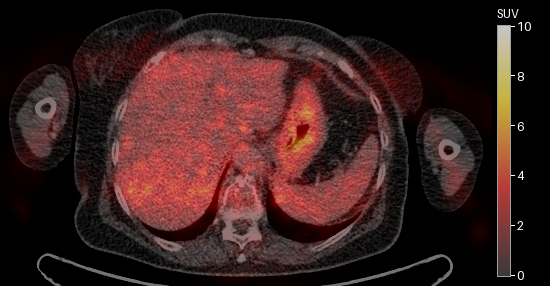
18F-FDG PET/CT, transverse slice; fused image.
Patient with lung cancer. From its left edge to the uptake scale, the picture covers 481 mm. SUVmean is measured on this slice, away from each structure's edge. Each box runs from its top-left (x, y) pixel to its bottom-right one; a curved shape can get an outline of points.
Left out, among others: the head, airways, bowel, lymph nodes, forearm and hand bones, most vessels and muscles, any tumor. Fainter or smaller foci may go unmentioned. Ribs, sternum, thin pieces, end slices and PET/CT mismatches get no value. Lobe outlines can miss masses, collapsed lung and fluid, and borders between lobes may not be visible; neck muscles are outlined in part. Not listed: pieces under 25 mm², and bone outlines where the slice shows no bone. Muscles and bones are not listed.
Level of the lung bases and upper abdomen.
Anatomy and uptake:
Liver: (118, 50) to (287, 230); SUVmean 2.6
Left lower lobe: outline (268, 194) (279, 210) (297, 223) (330, 227) (351, 222) (324, 239) (310, 242) (292, 239) (269, 222); SUVmean 0.6, well below the liver
Right lower lobe: outline (214, 195) (216, 208) (213, 217) (196, 236) (182, 240) (168, 239) (151, 231) (176, 232) (190, 227) (206, 213)
Spleen: (272, 135) to (378, 223); SUVmean 2.3 away from the focus, similar to the liver
Stomach: (266, 80) to (327, 176); SUVmean 3.7; in or next to it: peak SUV 6.0 in this picture
Aorta: (234, 144) to (264, 173); SUVmean 2.3, similar to the liver
Inferior vena cava: (217, 141) to (230, 153)
There is a focus of increased uptake in the spleen (peak SUV 4.6 in this picture), at (275, 195) to (285, 201).